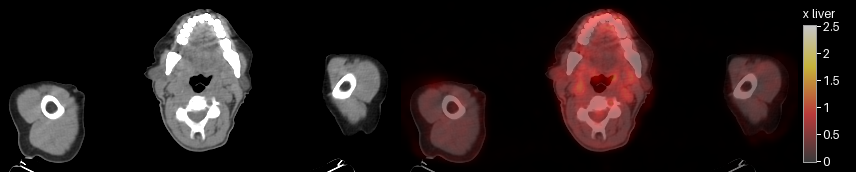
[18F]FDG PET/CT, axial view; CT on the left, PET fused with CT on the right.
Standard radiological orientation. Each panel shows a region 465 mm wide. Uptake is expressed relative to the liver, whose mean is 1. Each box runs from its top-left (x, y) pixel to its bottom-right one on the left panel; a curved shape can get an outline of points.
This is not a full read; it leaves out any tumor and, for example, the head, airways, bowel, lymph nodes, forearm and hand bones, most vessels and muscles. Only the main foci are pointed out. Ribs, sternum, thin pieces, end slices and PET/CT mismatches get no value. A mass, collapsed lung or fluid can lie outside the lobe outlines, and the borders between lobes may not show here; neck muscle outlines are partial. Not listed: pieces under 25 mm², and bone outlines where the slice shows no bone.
Level of the middle cervical spine.
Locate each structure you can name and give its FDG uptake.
Left humerus (333, 73) to (356, 97): mean uptake 0.3 times the liver's. Right humerus (41, 95) to (63, 118): mean uptake 0.3 times the liver's. The cervical vertebrae (parts of two levels) are at (188, 96) to (206, 109) and (211, 98) to (219, 117) and outline (187, 107) (189, 110) (185, 113) (194, 123) (199, 123) (212, 109) (202, 128) (202, 137) (199, 131) (196, 131) (191, 137) (190, 126) (176, 117) (179, 108).